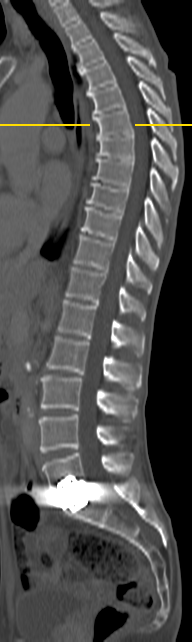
Sagittal CT along the spine; the yellow line, broken over the vertebra, marks the level of the next picture.
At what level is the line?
The line runs through the body of T6.
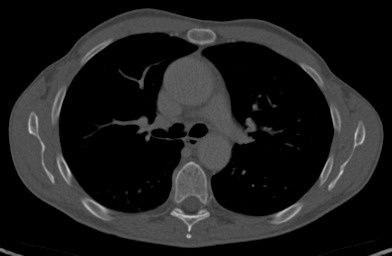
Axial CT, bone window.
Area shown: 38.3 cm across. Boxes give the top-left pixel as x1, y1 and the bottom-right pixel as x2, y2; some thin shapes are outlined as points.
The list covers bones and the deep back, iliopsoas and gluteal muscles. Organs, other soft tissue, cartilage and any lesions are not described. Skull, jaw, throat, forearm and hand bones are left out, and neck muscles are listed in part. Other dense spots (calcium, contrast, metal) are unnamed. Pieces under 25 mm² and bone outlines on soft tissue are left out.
T6 vertebra at x1=175 y1=161 x2=206 y2=203 and x1=170 y1=210 x2=209 y2=231. Left 3rd rib at x1=301 y1=64 x2=323 y2=86. Left 4th rib at x1=330 y1=106 x2=340 y2=131. Left 5th rib at x1=319 y1=158 x2=332 y2=186. Left 6th rib at x1=269 y1=204 x2=301 y2=223. Right 3rd rib: x1=81 y1=41 x2=111 y2=65. Right 4th rib: x1=52 y1=89 x2=64 y2=123. The right 5th rib is at x1=58 y1=156 x2=71 y2=185. Right 6th rib: x1=82 y1=199 x2=112 y2=220. The sternum is at x1=187 y1=28 x2=215 y2=44. The left scapula is at outline 359,123 362,123 364,127 364,140 355,147 341,175 329,189 330,182 338,174 341,165 352,151 354,133. Right scapula at outline 32,112 38,119 38,133 44,144 43,161 53,176 53,182 42,165 41,144 28,130 28,119. Left deep back muscles: x1=195 y1=219 x2=231 y2=238. Right deep back muscles at x1=152 y1=218 x2=184 y2=237.